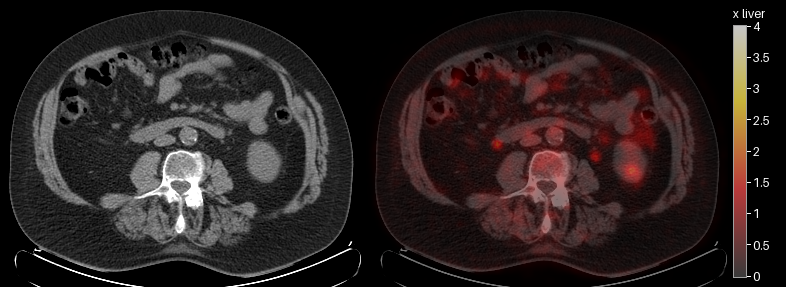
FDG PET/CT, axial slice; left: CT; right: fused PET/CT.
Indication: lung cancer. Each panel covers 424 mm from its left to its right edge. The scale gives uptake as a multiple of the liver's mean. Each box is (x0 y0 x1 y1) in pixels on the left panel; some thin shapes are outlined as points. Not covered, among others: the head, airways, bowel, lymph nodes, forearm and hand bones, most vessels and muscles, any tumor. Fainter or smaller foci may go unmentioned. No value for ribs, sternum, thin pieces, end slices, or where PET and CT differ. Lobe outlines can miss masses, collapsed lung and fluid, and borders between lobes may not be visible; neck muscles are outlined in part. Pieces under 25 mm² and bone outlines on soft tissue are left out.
The slice passes through the abdomen.
Left kidney at (247 142 280 182). Aorta (178 126 198 145): mean uptake 0.8 times the liver's. Inferior vena cava at (154 134 175 146). The left deep back muscles are at (188 206 244 245), mean uptake 0.2 times the liver's. Right deep back muscles, (118 201 174 239), mean uptake 0.4 times the liver's. Left psoas, (209 161 230 193), mean uptake 0.3 times the liver's. The right psoas is at (133 153 158 189), mean uptake 0.4 times the liver's. The vertebrae (parts of two levels) are at outline 178,151 197,154 200,173 196,184 202,204 197,204 192,193 185,194 191,184 187,180 178,179 172,180 169,185 180,199 173,192 168,198 157,194 135,198 161,185 164,162 170,153 and (169 194 177 201) and (185 194 196 207) and (175 216 183 232), mean uptake 0.8 times the liver's.